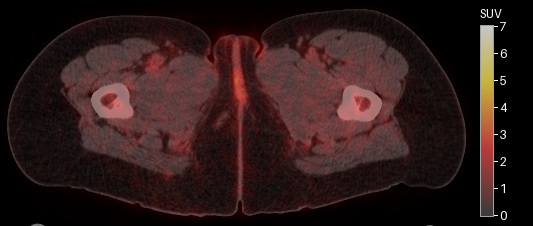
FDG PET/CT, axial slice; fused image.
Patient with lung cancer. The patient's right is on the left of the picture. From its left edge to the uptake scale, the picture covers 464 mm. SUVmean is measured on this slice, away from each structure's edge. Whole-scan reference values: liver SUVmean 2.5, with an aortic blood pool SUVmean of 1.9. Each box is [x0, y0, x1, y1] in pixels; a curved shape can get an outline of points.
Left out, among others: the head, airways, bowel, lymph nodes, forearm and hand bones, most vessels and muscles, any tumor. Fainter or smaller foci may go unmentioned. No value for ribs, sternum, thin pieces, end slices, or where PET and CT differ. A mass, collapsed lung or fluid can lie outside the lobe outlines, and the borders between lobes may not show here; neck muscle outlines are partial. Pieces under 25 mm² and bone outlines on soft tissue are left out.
Upper thighs.
Anatomy and uptake:
Left gluteus maximus: [301, 125, 400, 173]; SUVmean 0.6
Right gluteus maximus: [83, 125, 185, 173]; SUVmean 0.6
Left femur: [338, 85, 381, 121]; SUVmean 1.4
Right femur: [91, 83, 132, 118]; SUVmean 1.3